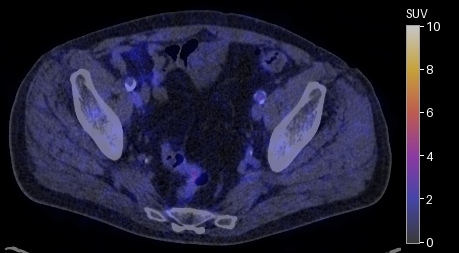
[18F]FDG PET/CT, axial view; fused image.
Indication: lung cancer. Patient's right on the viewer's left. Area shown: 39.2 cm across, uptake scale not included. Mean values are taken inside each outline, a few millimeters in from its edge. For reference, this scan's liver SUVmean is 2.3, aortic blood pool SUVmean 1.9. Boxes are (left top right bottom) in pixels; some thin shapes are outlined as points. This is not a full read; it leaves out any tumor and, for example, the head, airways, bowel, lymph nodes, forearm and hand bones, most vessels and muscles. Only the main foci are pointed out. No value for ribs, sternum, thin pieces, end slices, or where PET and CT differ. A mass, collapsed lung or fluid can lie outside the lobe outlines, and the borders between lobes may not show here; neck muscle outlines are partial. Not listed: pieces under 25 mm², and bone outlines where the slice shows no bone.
Pelvic level.
On this slice:
- Left external iliac artery: (254 91 266 102)
- Right external iliac artery: (125 78 135 90)
- Left external iliac vein: (251 101 261 119)
- Right external iliac vein: (131 92 143 107)
- Left gluteus maximus: outline 356,172 363,174 364,184 355,193 287,211 256,227 241,227 245,215 293,186 323,183; mean SUV 0.7
- Right gluteus maximus: outline 31,143 65,168 103,181 132,198 143,212 143,219 131,219 115,208 44,184 31,163; mean SUV 0.7
- Left gluteus medius: (287 94 370 182); mean SUV 0.9
- Right gluteus medius: outline 37,77 46,81 44,103 50,116 67,139 90,158 99,171 56,159 37,145 31,136 28,104; mean SUV 0.9
- Left gluteus minimus: outline 338,86 349,94 338,130 312,156 299,159 305,146 324,125 330,92; mean SUV 0.8
- Right gluteus minimus: outline 54,69 63,72 70,111 95,144 95,151 73,139 54,113 48,99; mean SUV 0.8
- Left iliopsoas muscle: outline 313,64 323,66 323,76 304,86 298,99 278,122 273,125 265,122 262,117 265,98 288,78; mean SUV 0.9
- Right iliopsoas muscle: outline 77,54 87,55 101,64 121,84 130,97 129,111 124,116 117,116 111,110 86,70 74,67 71,57; mean SUV 0.8
- Left iliac bone: (268 82 325 172); mean SUV 0.9
- Right iliac bone: (69 70 122 159); mean SUV 1.0
- Sacrum: (145 208 236 233); mean SUV 0.6